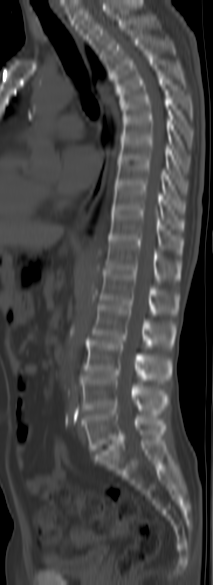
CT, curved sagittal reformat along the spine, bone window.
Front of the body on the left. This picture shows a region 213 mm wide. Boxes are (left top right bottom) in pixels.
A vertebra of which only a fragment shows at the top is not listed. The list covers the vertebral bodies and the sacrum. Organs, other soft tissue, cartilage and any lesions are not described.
C7 at (66 0 83 19) (only partly shown). T1 at (78 18 96 35). The T2 vertebra is at (92 33 113 51). The T3 vertebra is at (103 50 128 74). T4: (115 68 138 89). T5: (119 85 145 104). The T6 vertebra is at (123 105 151 119). T7: (123 120 152 139). The T8 vertebra is at (119 140 151 164). T9 at (117 165 149 184). T10: (114 185 145 214). T11 at (110 215 142 239). The T12 vertebra is at (106 245 137 269). L1 at (101 275 135 304). L2 at (92 310 129 339). The L3 vertebra is at (84 345 121 374). L4 at (82 380 116 409). L5 at (85 414 118 446). Sacrum and coccyx: (95 435 190 574).